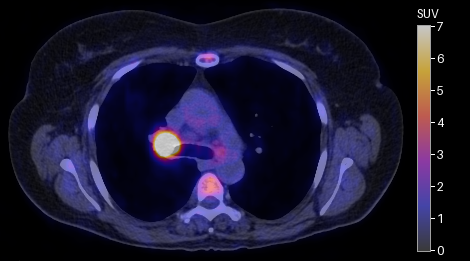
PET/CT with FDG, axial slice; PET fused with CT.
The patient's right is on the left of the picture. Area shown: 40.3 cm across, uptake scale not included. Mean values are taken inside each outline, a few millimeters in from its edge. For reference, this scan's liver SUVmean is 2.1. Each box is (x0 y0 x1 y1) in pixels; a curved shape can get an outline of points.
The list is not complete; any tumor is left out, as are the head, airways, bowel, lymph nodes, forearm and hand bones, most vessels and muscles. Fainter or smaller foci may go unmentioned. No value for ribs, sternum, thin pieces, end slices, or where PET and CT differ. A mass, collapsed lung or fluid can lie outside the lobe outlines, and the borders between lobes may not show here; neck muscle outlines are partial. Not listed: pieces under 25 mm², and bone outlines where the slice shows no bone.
The slice passes through the chest.
[{"structure": "left lower lobe", "location": "(230 165 313 218)", "uptake": "SUVmean 0.2, well below the liver"}, {"structure": "right lower lobe", "location": "(97 142 199 220)", "uptake": "SUVmean 0.3, well below the liver"}, {"structure": "right middle lobe", "location": "(100 129 125 141)"}, {"structure": "left upper lobe", "location": "(207 58 319 172)", "uptake": "SUVmean 0.3, well below the liver"}, {"structure": "right upper lobe", "location": "(96 64 195 154)", "uptake": "SUVmean 0.5, well below the liver"}, {"structure": "aorta", "location": "(182 90 216 124) and (216 155 244 185)", "uptake": "SUVmean 1.4, below the liver"}, {"structure": "pulmonary artery", "location": "(219 121 238 151) and (168 141 175 146)"}, {"structure": "left deep back muscles", "location": "(214 216 246 232)", "uptake": "SUVmean 0.7"}, {"structure": "right deep back muscles", "location": "(177 216 207 234)", "uptake": "SUVmean 0.9"}, {"structure": "left scapula", "location": "(321 158 352 213)"}, {"structure": "right scapula", "location": "(60 159 98 208)"}, {"structure": "sternum", "location": "(196 53 218 66)"}, {"structure": "vertebrae (parts of two levels)", "location": "(197 173 222 200) and outline 220,201 239,213 238,220 234,220 226,212 219,212 212,218 194,212 187,221 180,217 197,206 207,210 215,209 220,205", "uptake": "SUVmean 3.6"}, {"structure": "right ribs", "location": "(113 62 138 78) and (88 105 98 129) and (91 162 113 208)"}, {"structure": "left ribs", "location": "(277 62 304 78) and (317 104 326 123) and (314 152 326 188)"}]
There is a focus of increased uptake in the right lung field, in or next to the right upper lobe (peak above SUV 7, the top of the scale), at (151 128 183 160).